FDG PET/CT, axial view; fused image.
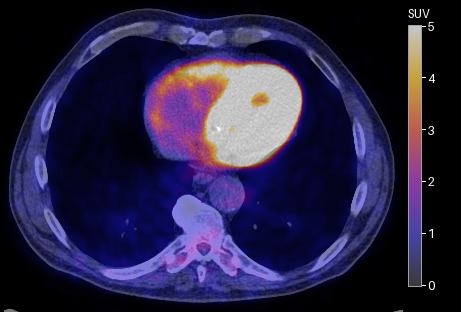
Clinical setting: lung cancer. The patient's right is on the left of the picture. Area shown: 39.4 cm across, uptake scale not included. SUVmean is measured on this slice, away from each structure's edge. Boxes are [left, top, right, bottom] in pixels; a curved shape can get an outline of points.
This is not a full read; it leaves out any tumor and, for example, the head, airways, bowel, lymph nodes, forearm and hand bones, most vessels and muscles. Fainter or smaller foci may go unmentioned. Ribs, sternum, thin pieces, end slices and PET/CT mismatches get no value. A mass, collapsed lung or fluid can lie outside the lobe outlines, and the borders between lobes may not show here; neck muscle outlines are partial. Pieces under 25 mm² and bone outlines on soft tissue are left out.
The slice passes through the chest.
[{"structure": "lower lobe of the left lung", "location": "[231, 128, 355, 268]", "uptake": "mean SUV 0.5"}, {"structure": "lower lobe of the right lung", "location": "[48, 78, 191, 265]", "uptake": "mean SUV 0.4"}, {"structure": "middle lobe of the right lung", "location": "[71, 37, 182, 83]", "uptake": "mean SUV 0.3"}, {"structure": "upper lobe of the left lung", "location": "outline 262,41 291,44 318,67 341,97 348,128 316,128 297,136 303,114 302,86 297,75 278,57 248,48", "uptake": "mean SUV 0.4"}, {"structure": "heart muscle", "location": "outline 269,66 281,67 298,81 302,95 301,116 290,139 281,148 258,162 240,165 232,160 232,155 262,148 288,122 292,110 292,91 288,81 278,74 265,74 255,79 216,121 211,133 206,127 206,117 237,81 260,67", "uptake": "above the display maximum of SUV 5"}, {"structure": "left atrium", "location": "[203, 135, 228, 159]"}, {"structure": "right atrium", "location": "[143, 81, 204, 159]", "uptake": "mean SUV 2.0"}, {"structure": "left ventricle", "location": "[212, 75, 291, 154]", "uptake": "above the display maximum of SUV 5"}, {"structure": "right ventricle", "location": "[174, 54, 259, 120]", "uptake": "mean SUV 3.6"}, {"structure": "aorta", "location": "[209, 175, 244, 211]", "uptake": "mean SUV 1.3"}, {"structure": "IVC", "location": "[159, 149, 170, 159]"}, {"structure": "left paraspinal muscles", "location": "[206, 268, 254, 288]", "uptake": "mean SUV 0.9"}, {"structure": "right paraspinal muscles", "location": "[149, 268, 194, 287]", "uptake": "mean SUV 0.8"}, {"structure": "sternum", "location": "[187, 29, 217, 45]"}, {"structure": "vertebrae (parts of two levels)", "location": "[167, 202, 235, 275] and [196, 265, 205, 281]", "uptake": "mean SUV 1.5"}, {"structure": "right ribs", "location": "[75, 39, 102, 67] and [42, 100, 54, 131] and [35, 157, 47, 188] and outline 45,209 48,209 56,218 64,231 65,242 70,248 66,247 52,230 45,216 and outline 180,236 183,237 182,246 154,270 125,279 105,274 106,269 133,268 150,260"}, {"structure": "left ribs", "location": "[311, 52, 339, 87] and [352, 123, 364, 157] and [351, 183, 365, 216] and outline 345,235 342,247 321,267 309,271 317,264 319,258 and outline 225,236 248,258 278,275 279,279 249,273 238,266 231,251 223,246"}]